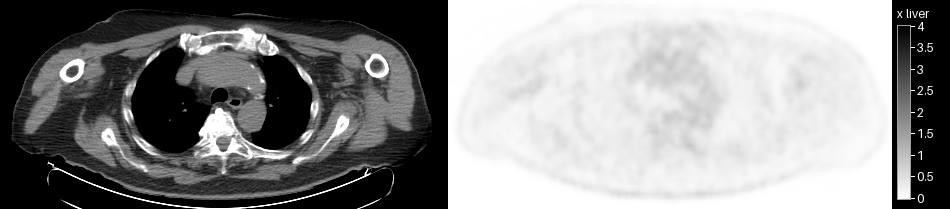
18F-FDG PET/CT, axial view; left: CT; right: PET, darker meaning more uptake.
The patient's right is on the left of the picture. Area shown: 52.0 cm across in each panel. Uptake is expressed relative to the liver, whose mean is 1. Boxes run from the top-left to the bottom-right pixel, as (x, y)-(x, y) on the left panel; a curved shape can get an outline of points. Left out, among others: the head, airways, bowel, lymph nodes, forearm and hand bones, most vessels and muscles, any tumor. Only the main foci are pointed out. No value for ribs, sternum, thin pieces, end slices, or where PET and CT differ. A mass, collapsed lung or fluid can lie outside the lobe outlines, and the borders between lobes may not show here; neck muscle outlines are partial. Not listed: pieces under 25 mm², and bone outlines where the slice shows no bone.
Thoracic level.
Left lower lobe (252, 126)-(299, 148): mean uptake 0.2 times the liver's. Left upper lobe, (260, 56)-(310, 133), mean uptake 0.2 times the liver's. Right upper lobe, (133, 49)-(209, 151), mean uptake 0.3 times the liver's. Aorta, (201, 60)-(265, 96) and (238, 96)-(267, 132), mean uptake 0.7 times the liver's. Left deep back muscles, (228, 155)-(253, 171), mean uptake 0.3 times the liver's. Right deep back muscles, (190, 156)-(219, 172), mean uptake 0.3 times the liver's. Left humerus (365, 53)-(387, 77): mean uptake 0.4 times the liver's. Right humerus, (60, 59)-(83, 81), mean uptake 0.4 times the liver's. Left scapula at outline (341, 115) (348, 119) (346, 127) (330, 139) (316, 155) (294, 162) (298, 156) (315, 153) (330, 137). Right scapula: outline (107, 127) (112, 130) (123, 154) (130, 160) (145, 165) (145, 169) (131, 164) (123, 157) (116, 145) (108, 144) (103, 139) (102, 133). Sternum: (198, 30)-(245, 49). Vertebrae (parts of two levels), (207, 109)-(236, 135) and (195, 138)-(222, 158) and (224, 139)-(250, 158) and (220, 152)-(231, 161) and (221, 166)-(225, 172), mean uptake 0.7 times the liver's. Right ribs: (179, 36)-(183, 47) and (146, 51)-(158, 65) and (126, 81)-(134, 95) and (124, 109)-(132, 122) and (200, 130)-(207, 144) and (134, 137)-(156, 155). Left ribs: (264, 42)-(278, 55) and (298, 67)-(311, 84) and (310, 102)-(317, 117) and (301, 130)-(312, 143) and outline (239, 132) (246, 141) (258, 148) (281, 151) (287, 155) (280, 158) (256, 155) (249, 151) (238, 138).